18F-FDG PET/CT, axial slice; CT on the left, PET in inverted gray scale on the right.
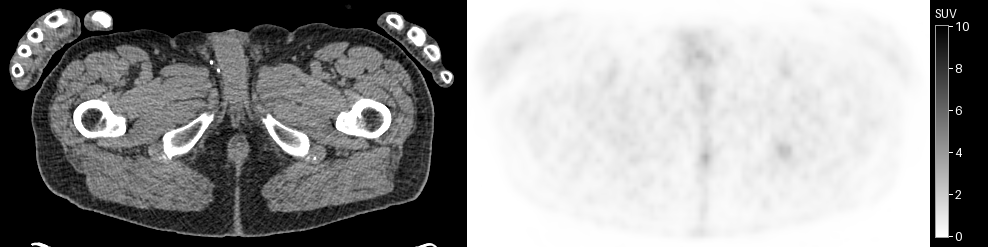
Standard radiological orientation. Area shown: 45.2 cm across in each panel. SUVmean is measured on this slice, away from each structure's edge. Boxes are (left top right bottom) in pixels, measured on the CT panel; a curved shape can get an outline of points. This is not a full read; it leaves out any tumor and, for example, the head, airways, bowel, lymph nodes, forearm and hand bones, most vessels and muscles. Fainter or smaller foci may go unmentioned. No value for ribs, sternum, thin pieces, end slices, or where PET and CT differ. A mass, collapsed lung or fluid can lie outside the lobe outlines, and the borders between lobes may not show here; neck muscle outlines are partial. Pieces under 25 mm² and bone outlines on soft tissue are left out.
Pelvis.
Structures:
- Left gluteus maximus: (267 149 393 209); SUVmean about 0.6
- Right gluteus maximus: (73 149 210 208); SUVmean about 0.5
- Left inferior pubic (ischiopubic) ramus and ischium: (262 115 309 155); SUVmean about 0.6
- Right inferior pubic (ischiopubic) ramus and ischium: (163 113 213 158); SUVmean about 0.8
- Left femur: (336 98 391 138); SUVmean about 0.7
- Right femur: (73 100 125 137); SUVmean about 0.6